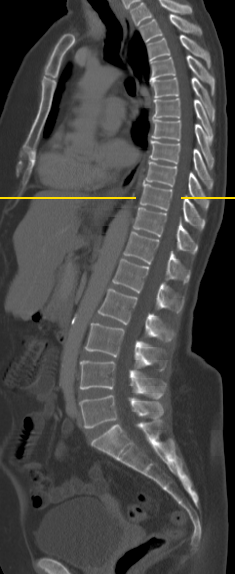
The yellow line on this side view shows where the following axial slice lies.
The slice is at T10.
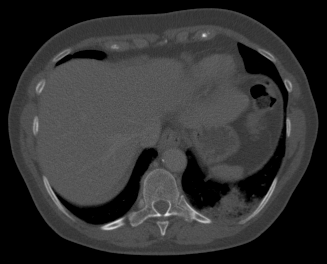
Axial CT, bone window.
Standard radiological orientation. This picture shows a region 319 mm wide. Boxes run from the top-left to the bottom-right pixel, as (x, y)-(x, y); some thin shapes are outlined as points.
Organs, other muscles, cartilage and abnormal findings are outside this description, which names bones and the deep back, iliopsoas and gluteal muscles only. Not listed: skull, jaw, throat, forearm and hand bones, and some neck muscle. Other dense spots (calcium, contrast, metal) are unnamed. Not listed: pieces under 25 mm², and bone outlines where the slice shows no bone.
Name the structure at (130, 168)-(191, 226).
T10 vertebra.
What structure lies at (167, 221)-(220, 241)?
Left deep back muscles.
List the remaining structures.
Right 9th rib: (44, 178)-(74, 220)
Right 6th rib: (52, 50)-(69, 61)
Left 6th rib: (258, 50)-(276, 61)
Right deep back muscles: (113, 222)-(159, 241)
Left 8th rib: (286, 119)-(289, 137)
Right 8th rib: (33, 118)-(37, 135)
Left 7th rib: (284, 79)-(291, 92)
Right 10th rib: (101, 199)-(142, 229)
Part of T9: (157, 221)-(168, 234)
Right 7th rib: (36, 81)-(45, 93)
Left 9th rib: (238, 179)-(276, 223)
Left 10th rib: (179, 196)-(209, 223)